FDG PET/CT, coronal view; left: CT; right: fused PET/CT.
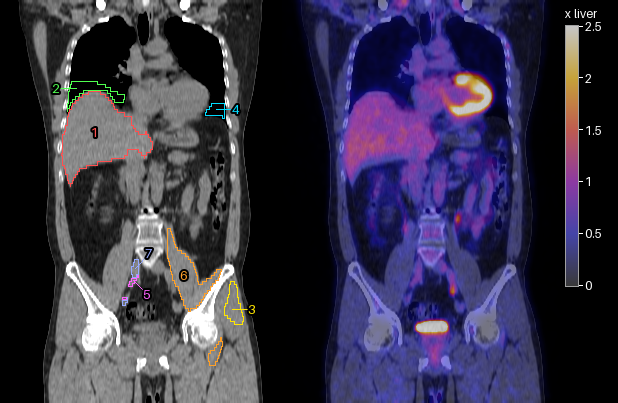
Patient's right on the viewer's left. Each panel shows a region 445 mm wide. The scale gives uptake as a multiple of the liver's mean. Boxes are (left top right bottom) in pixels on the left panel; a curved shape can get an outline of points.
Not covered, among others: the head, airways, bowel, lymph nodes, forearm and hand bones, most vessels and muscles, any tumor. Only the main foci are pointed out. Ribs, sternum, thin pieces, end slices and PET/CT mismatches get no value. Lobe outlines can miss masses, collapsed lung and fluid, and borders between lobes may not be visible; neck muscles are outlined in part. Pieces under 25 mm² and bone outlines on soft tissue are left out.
The plane lies in the middle of the trunk.
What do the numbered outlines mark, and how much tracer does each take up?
1: liver, mean uptake on this slice 1.0 times the whole liver's mean
2: lower lobe of the right lung, about 0.3 x liver
3: left gluteus medius, about 0.3 x liver
4: lower lobe of the left lung
5: right iliac artery
6: left iliopsoas muscle, about 0.3 x liver
7: right iliac vein
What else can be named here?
Bladder: (133 325 164 333); peak above the display maximum of 2.5 x liver
Right kidney: (103 219 106 221)
Middle lobe of the right lung: (70 69 130 93); about 0.3 x liver
Upper lobe of the left lung: (165 19 224 102); about 0.2 x liver
Upper lobe of the right lung: (70 16 135 77); about 0.2 x liver
Pancreas: (169 150 193 165); about 0.7 x liver
Stomach with its contents: (158 128 198 146); about 0.4 x liver
Heart muscle: outline 175,78 194,78 195,81 199,81 200,84 206,87 208,94 206,108 198,118 193,118 192,121 168,121 167,118 164,118 161,108 162,103 171,116 191,116 192,112 196,112 202,102 199,86 194,86 193,83 173,83; peak above the display maximum of 2.5 x liver
Right atrium: (130 84 158 115); about 0.7 x liver
Left ventricle: (161 84 201 115); about 1.6 x liver
Aorta: (150 162 163 205) and (145 41 166 55); about 0.7 x liver
Left iliac artery: (165 269 174 293)
Left iliac vein: (153 259 163 274)
Left external iliac vein: (172 303 181 311)
IVC: (125 150 144 205) and (132 109 146 133); about 0.8 x liver
Pulmonary artery: (145 53 171 68); about 0.7 x liver
Right gluteus medius: (56 278 73 336); about 0.3 x liver
Left gluteus minimus: (216 284 230 330); about 0.3 x liver
Right gluteus minimus: (72 281 85 324); about 0.3 x liver
Right iliopsoas muscle: (82 225 132 311) and (86 356 96 368); about 0.4 x liver
Left iliac bone and acetabulum: outline 224,266 232,266 233,271 229,277 222,281 215,294 212,306 213,318 201,318 194,325 193,330 187,331 185,343 181,336 183,319 187,312 192,312 193,309 198,309 202,305 209,291 219,280; about 0.3 x liver
Left pubis: (158 356 168 368)
Right iliac bone and acetabulum: outline 69,262 75,262 78,274 88,287 88,290 94,294 104,309 112,312 119,328 119,343 116,343 115,334 110,333 106,327 100,327 99,324 97,327 90,327 87,321 89,312 86,300 76,281 66,271; about 0.4 x liver
Right pubis: (137 359 145 371)
Left clavicle: (180 0 188 8)
Right clavicle: (97 0 104 8)
Left femur: (191 319 216 346); about 0.1 x liver
Right femur: (82 322 112 352); about 0.2 x liver
Vertebrae (parts of four levels): (142 0 146 2) and (139 206 157 218) and (136 222 162 243) and (136 247 161 265); about 0.7 x liver
Right ribs: (99 16 108 21) and (82 25 88 33) and (72 41 75 46) and (67 53 72 58) and (65 66 69 74) and (65 81 68 90) and (63 100 66 108) and (61 119 64 127) and (57 141 61 152) and (59 172 62 180)
Left ribs: (183 16 191 21) and (204 25 210 30) and (219 37 223 43) and (222 50 226 55) and (223 62 227 71) and (224 78 228 86) and (224 97 228 105) and (227 116 230 127) and (231 144 234 152)